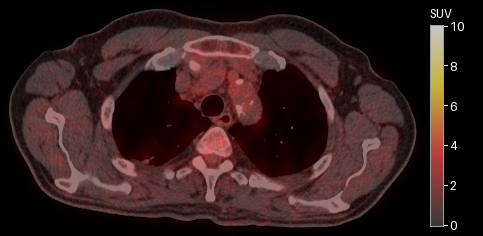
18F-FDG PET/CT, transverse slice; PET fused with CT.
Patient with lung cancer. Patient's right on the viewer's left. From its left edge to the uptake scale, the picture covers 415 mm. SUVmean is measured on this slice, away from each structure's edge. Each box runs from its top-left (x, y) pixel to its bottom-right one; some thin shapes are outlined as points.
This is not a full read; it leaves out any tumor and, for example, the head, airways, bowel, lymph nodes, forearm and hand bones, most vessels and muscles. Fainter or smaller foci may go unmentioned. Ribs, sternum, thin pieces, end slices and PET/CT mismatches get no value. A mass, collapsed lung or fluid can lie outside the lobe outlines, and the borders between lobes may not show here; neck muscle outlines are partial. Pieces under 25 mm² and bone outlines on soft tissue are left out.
Thoracic level.
Left upper lobe, (230, 68) to (326, 175), SUVmean about 0.5. Right upper lobe (113, 71) to (209, 164): SUVmean about 0.6. The aorta is at (238, 88) to (257, 115). Left deep back muscles, (216, 176) to (249, 199), SUVmean about 1.1. The right deep back muscles are at (170, 173) to (204, 196), SUVmean about 1.1. Right clavicle at (189, 60) to (199, 70). Left scapula outline (373, 138) (379, 140) (379, 145) (366, 153) (363, 170) (348, 181) (341, 194) (347, 208) (331, 211) (318, 205) (290, 201) (291, 195) (305, 201) (317, 201) (340, 192) (349, 177) (363, 164) (363, 142): SUVmean about 1.1. The right scapula is at outline (50, 108) (64, 118) (62, 144) (75, 168) (81, 173) (93, 173) (110, 185) (125, 182) (129, 185) (127, 192) (98, 186) (87, 179) (74, 191) (56, 184) (57, 179) (69, 176) (70, 169) (59, 144) (58, 128) (45, 118), SUVmean about 1.2. The sternum is at (184, 36) to (257, 59). The vertebrae (parts of two levels) are at (198, 128) to (231, 156) and (193, 157) to (204, 164) and (221, 160) to (231, 166) and outline (193, 162) (200, 163) (210, 170) (232, 165) (231, 169) (219, 173) (215, 179) (212, 188) (214, 199) (211, 201) (205, 198) (207, 180) and (176, 168) to (191, 176) and (232, 173) to (246, 183), SUVmean about 2.5. The right ribs are at (144, 48) to (172, 70) and (101, 99) to (114, 129) and (113, 159) to (135, 175) and (165, 171) to (173, 178). The left ribs are at (269, 51) to (284, 69) and (319, 88) to (334, 121) and (310, 154) to (331, 179) and (249, 174) to (280, 189).